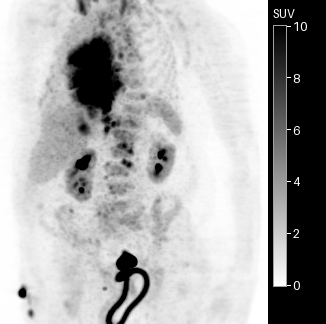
FDG PET of the trunk, maximum intensity projection, left anterior oblique view, rotated 25°, shoulders to thighs, in inverted gray scale.
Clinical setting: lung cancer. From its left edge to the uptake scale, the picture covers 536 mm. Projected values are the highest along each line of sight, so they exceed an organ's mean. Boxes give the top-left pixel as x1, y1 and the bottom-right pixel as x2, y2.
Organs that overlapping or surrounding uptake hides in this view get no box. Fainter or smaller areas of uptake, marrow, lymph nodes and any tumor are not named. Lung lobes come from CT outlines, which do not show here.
| Structure | Location | Uptake |
|---|---|---|
| spleen | x1=138 y1=95 x2=183 y2=138 | around SUV 3.1 as projected |
| liver | x1=25 y1=100 x2=122 y2=188 | around SUV 3.2 as projected |
| left kidney | x1=143 y1=130 x2=177 y2=185 | peak above the display maximum of SUV 10 |
| right kidney | x1=61 y1=145 x2=98 y2=203 | peak above the display maximum of SUV 10 |
A focus of increased uptake lies at the level of the pelvis, 24 cm right of the midline, at x1=17 y1=284 x2=28 y2=299; peak above the display maximum of SUV 10. An area of increased uptake lies in the chest, right of the midline, covering x1=61 y1=10 x2=130 y2=122; peak above the display maximum of SUV 10. There is a focus of increased uptake in the lower chest or upper abdomen, near the midline (peak above the display maximum of SUV 10), at x1=99 y1=112 x2=121 y2=137. There is a focus of increased uptake in the lower neck, right of the midline (SUV up to 9.1 here), at x1=75 y1=0 x2=92 y2=16. Focal uptake in the right thigh, at x1=27 y1=308 x2=34 y2=317: SUV up to 7.6 here. Focal uptake in the chest, left of the midline, at x1=126 y1=48 x2=141 y2=62: SUV up to 5.7 here.
Further areas of uptake project over the abdomen or pelvis at x1=113 y1=267 x2=150 y2=323, x1=114 y1=250 x2=137 y2=270, x1=70 y1=109 x2=92 y2=137, x1=109 y1=135 x2=135 y2=156, x1=104 y1=161 x2=110 y2=168 and x1=75 y1=169 x2=78 y2=170; highest among them: peak above the display maximum of SUV 10.